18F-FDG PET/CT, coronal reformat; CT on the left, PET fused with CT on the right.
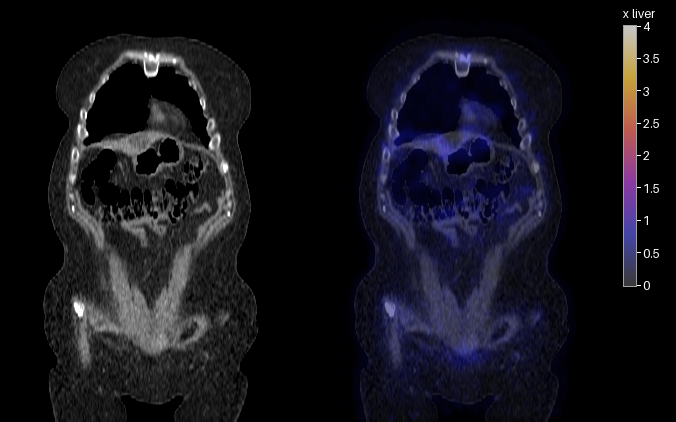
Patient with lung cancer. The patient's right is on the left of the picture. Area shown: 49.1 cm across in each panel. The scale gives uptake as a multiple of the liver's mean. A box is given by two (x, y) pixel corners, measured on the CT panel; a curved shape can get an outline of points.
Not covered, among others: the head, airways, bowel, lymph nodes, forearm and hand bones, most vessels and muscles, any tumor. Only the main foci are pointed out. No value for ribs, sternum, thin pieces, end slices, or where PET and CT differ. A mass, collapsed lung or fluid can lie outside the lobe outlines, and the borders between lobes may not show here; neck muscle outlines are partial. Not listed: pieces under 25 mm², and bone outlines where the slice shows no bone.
The plane lies in the front part of the trunk.
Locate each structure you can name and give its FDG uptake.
The liver is at outline (152, 131) (156, 131) (157, 134) (165, 134) (165, 137) (159, 137) (154, 143) (148, 143) (144, 137) (135, 137) (134, 146) (140, 147) (140, 152) (137, 152) (136, 155) (128, 155) (127, 152) (122, 152) (119, 146) (118, 149) (114, 149) (113, 146) (102, 146) (104, 141) (121, 141) (122, 138) (130, 138) (131, 134) (151, 134), here 0.7 times the whole liver's mean. Right middle lobe (84, 88)-(149, 143): mean uptake 0.2 times the liver's. Left upper lobe outline (160, 69) (173, 69) (175, 75) (187, 78) (188, 87) (195, 91) (200, 103) (201, 115) (206, 122) (205, 130) (209, 138) (208, 143) (204, 143) (199, 134) (196, 133) (191, 119) (181, 105) (177, 105) (173, 99) (165, 99) (164, 96) (155, 96) (152, 93) (150, 78) (154, 78): mean uptake 0.2 times the liver's. Right upper lobe at (104, 66)-(148, 90). Stomach, (131, 138)-(183, 177), mean uptake 0.3 times the liver's. Right ventricle: (155, 109)-(165, 121). Right ilium at (74, 300)-(83, 315). Sternum at (143, 53)-(159, 77). Right ribs: (103, 78)-(107, 83) and (90, 94)-(94, 102) and (81, 109)-(86, 118) and (78, 125)-(88, 137) and (72, 150)-(78, 158). Left ribs at (200, 100)-(204, 108) and (207, 119)-(213, 127) and (210, 134)-(219, 146) and (221, 163)-(227, 171).